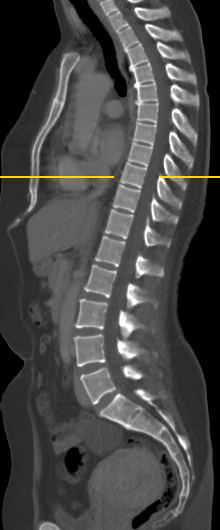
The yellow line on this side view shows where the following axial slice lies.
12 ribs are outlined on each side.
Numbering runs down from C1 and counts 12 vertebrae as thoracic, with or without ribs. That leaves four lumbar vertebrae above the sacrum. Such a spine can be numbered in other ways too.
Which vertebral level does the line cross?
Level: T9.
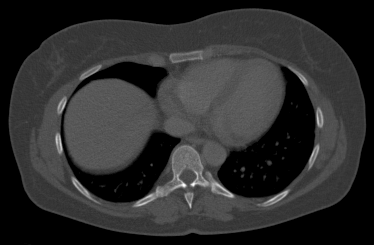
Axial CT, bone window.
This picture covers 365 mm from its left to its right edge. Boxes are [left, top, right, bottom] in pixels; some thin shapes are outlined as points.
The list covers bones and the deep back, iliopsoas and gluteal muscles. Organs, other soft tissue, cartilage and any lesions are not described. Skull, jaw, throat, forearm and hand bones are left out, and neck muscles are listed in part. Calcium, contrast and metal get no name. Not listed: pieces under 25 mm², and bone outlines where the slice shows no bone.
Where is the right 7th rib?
At [56, 132, 61, 152].
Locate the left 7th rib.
At [308, 143, 318, 168].
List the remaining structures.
Part of T8: [185, 193, 192, 208]
Right deep back muscles: [148, 193, 186, 217]
Right 8th rib: [71, 177, 97, 202]
Left 8th rib: [258, 189, 289, 205]
Right 5th rib: [81, 64, 101, 79]
Left 6th rib: [316, 107, 323, 126]
Sternum: [170, 51, 202, 62]
Left deep back muscles: [195, 192, 234, 216]
Left 5th rib: [288, 66, 306, 85]
Left 9th rib: [205, 173, 234, 197]
Right 9th rib: [133, 187, 161, 206]
Right 6th rib: [58, 96, 66, 112]
T9 vertebra: [161, 146, 214, 196]